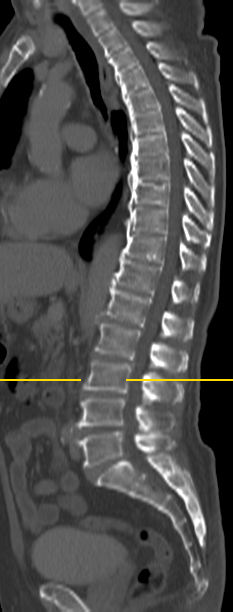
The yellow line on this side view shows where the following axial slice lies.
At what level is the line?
The line crosses the L3 vertebral body.
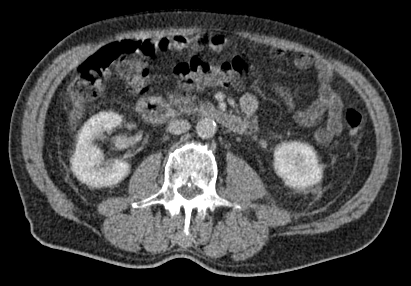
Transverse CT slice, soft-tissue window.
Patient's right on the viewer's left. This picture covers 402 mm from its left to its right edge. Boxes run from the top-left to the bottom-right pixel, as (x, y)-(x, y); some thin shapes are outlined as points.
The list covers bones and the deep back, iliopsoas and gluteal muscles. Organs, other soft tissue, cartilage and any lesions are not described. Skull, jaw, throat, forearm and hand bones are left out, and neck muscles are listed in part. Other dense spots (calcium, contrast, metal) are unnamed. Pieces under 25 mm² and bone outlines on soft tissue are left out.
Labeled structures:
L3 vertebra: outline (191, 143) (207, 146) (213, 154) (217, 170) (214, 192) (230, 204) (215, 204) (213, 209) (208, 205) (203, 209) (194, 205) (186, 233) (186, 210) (182, 204) (175, 205) (171, 212) (162, 202) (142, 207) (135, 207) (134, 203) (148, 199) (163, 187) (164, 168) (169, 156)
Left deep back muscles: (194, 211)-(263, 256)
Right deep back muscles: (106, 208)-(182, 250)
Left psoas: (224, 156)-(262, 201)
Right psoas: (129, 154)-(160, 195)